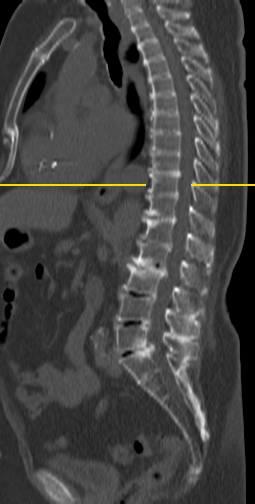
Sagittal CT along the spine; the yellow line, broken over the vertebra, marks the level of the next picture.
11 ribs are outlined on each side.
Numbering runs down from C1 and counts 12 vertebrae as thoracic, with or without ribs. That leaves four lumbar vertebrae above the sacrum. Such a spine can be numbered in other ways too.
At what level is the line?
Level: T10.
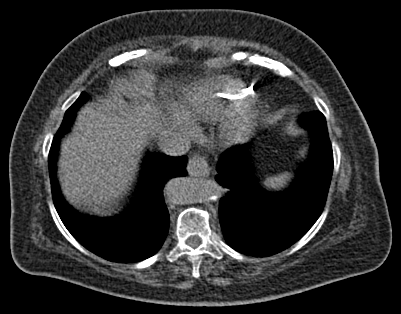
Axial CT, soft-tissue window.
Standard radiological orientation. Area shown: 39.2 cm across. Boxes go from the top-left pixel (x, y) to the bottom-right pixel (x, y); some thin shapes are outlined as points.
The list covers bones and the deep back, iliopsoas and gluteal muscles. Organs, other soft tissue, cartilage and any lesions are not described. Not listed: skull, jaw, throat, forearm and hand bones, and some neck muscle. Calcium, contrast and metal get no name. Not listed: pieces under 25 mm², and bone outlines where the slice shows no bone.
| Structure | Location |
|---|---|
| part of T9 | (189, 256) to (201, 276) |
| T10 vertebra | (166, 208) to (222, 261) |
| left 6th rib | (278, 63) to (292, 76) |
| left 7th rib | (315, 99) to (329, 118) |
| left 8th rib | (333, 143) to (340, 171) |
| left 9th rib | (287, 212) to (326, 255) |
| left 10th rib | (215, 238) to (242, 258) |
| right 7th rib | (62, 92) to (78, 110) |
| right 8th rib | (44, 134) to (52, 158) |
| right 9th rib | (50, 205) to (86, 253) |
| right 10th rib | (138, 254) to (158, 267) |
| left deep back muscles | (202, 259) to (244, 276) |
| right deep back muscles | (142, 260) to (190, 281) |